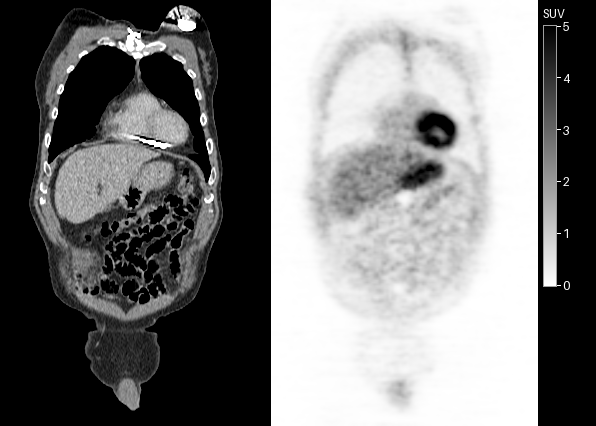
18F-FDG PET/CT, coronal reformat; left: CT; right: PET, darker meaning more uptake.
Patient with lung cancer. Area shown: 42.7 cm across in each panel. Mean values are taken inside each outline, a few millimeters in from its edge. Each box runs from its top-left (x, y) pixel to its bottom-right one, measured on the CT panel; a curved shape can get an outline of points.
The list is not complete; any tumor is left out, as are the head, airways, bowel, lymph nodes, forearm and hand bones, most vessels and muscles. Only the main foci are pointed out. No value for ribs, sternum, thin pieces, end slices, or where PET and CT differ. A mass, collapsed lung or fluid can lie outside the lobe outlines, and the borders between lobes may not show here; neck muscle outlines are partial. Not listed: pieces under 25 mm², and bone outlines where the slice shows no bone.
The plane lies in the front part of the trunk.
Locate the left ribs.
At (173, 56) to (184, 63) and (187, 69) to (195, 78) and (194, 90) to (200, 100) and (200, 114) to (204, 125) and (205, 139) to (211, 153) and (208, 167) to (214, 183).
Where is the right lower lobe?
At (48, 148) to (63, 160).
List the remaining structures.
Myocardium: (149, 109) to (188, 145); SUVmean 5.0, well above the liver
Right ventricle: (112, 92) to (164, 145); SUVmean 1.7, below the liver
Liver: (54, 143) to (158, 222); SUVmean 2.1
Right middle lobe: (49, 94) to (111, 151); SUVmean 0.3, well below the liver
Stomach: (119, 161) to (172, 209); SUVmean 3.0, above the liver
Left upper lobe: outline (156, 54) (158, 56) (166, 56) (180, 64) (183, 72) (190, 79) (191, 91) (198, 109) (198, 123) (202, 131) (202, 142) (206, 148) (207, 155) (197, 153) (194, 149) (193, 141) (196, 135) (191, 132) (191, 128) (184, 116) (172, 108) (162, 97) (154, 95) (142, 80) (140, 65) (142, 58) (150, 58); SUVmean 0.3, well below the liver
Sternum: (125, 30) to (144, 59)
Right upper lobe: (62, 47) to (133, 97); SUVmean 0.3, well below the liver
Right ribs: (98, 39) to (101, 42) and (79, 51) to (87, 57) and (67, 66) to (73, 72) and (58, 84) to (63, 93) and (53, 109) to (57, 119) and (45, 135) to (49, 147) and (44, 161) to (50, 174) and (40, 182) to (42, 190)
Left ventricle: (161, 116) to (184, 140); above SUV 5, the top of the scale
Left lower lobe: (189, 154) to (209, 177)